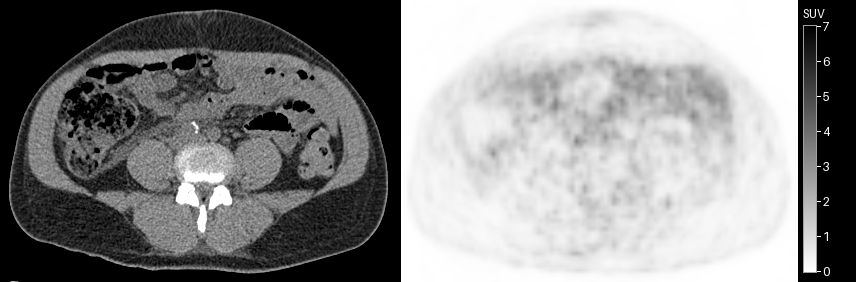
18F-FDG PET/CT, axial view; CT on the left, PET in inverted gray scale on the right.
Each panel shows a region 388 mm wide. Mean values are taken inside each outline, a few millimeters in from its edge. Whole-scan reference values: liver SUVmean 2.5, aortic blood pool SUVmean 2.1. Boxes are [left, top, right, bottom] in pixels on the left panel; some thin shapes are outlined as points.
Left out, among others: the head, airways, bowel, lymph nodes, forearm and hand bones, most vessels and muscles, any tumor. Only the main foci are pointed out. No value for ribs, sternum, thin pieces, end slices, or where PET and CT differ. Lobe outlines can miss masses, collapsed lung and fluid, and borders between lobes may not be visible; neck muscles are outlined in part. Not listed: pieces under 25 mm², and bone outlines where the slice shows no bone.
Abdominal level.
On this slice:
Left common iliac artery: [208, 126, 220, 139]
Right common iliac artery: [180, 122, 199, 134]
Left common iliac vein: [189, 135, 204, 141]
Right common iliac vein: [171, 134, 187, 147]
Left deep back muscles: [211, 200, 271, 250]; SUVmean about 0.8
Right deep back muscles: [135, 198, 194, 250]; SUVmean about 0.7
Left psoas: [237, 138, 279, 185]; SUVmean about 0.8
Right psoas: [128, 140, 173, 187]; SUVmean about 0.8
Vertebrae (parts of two levels): [181, 154, 187, 159] and [185, 171, 222, 182] and [177, 183, 194, 202] and [215, 186, 231, 204] and [185, 191, 197, 205] and [209, 192, 220, 208] and [197, 206, 205, 230]